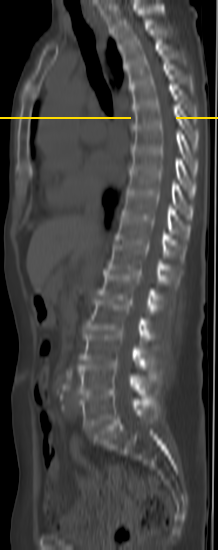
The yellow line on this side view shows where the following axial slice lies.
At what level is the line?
Level: T6.
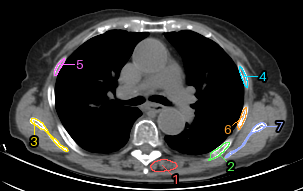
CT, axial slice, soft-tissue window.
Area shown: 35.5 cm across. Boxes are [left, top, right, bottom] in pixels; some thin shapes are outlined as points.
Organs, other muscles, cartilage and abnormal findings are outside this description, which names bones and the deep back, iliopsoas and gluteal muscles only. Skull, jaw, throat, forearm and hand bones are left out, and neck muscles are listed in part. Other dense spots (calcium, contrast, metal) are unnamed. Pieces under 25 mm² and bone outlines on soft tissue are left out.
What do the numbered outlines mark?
1: left deep back muscles
2: left 6th rib
3: right scapula
4: left 4th rib
5: right 4th rib
6: left 5th rib
7: left scapula
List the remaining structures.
T6 vertebra: [134, 121, 157, 146] and [131, 151, 160, 164]
Left 3rd rib: [207, 34, 215, 40]
Right 5th rib: [48, 88, 54, 107]
Right 6th rib: [59, 127, 80, 153]
Sternum: [139, 21, 167, 31]
Right deep back muscles: [116, 158, 141, 171]